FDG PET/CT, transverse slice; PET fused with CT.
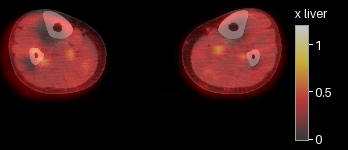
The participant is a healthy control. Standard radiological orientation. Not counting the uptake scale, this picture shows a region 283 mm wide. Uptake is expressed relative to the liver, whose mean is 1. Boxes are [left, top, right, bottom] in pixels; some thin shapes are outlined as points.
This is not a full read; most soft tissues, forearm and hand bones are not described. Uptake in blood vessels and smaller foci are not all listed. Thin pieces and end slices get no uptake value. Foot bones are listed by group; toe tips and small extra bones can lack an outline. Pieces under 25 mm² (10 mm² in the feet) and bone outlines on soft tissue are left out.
Lower legs.
Outlined structures:
- Left fibula: [247, 49, 259, 65]
- Right fibula: [29, 48, 43, 64]
- Left tibia: [218, 10, 247, 39]; mean uptake 0.2 times the liver's
- Right tibia: [43, 11, 72, 39]; mean uptake 0.3 times the liver's